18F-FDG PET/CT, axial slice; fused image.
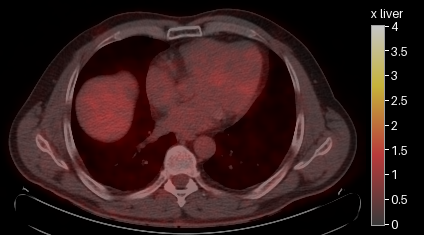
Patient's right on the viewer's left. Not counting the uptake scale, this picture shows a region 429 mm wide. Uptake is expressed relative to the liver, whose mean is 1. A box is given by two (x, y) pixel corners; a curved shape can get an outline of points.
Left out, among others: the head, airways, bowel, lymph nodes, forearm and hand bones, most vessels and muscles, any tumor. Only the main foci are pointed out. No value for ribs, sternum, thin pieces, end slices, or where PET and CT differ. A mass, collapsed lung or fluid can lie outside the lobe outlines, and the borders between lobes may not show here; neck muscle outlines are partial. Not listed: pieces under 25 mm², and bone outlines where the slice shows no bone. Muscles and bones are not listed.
Level of the lung bases and upper abdomen.
| Structure | Location | Uptake |
|---|---|---|
| liver | (76, 73)-(136, 140) | mean uptake on this slice 0.9 times the whole liver's mean |
| lower lobe of the left lung | (204, 113)-(295, 189) | about 0.3 x liver |
| lower lobe of the right lung | (72, 106)-(175, 190) | about 0.5 x liver |
| middle lobe of the right lung | outline (130, 37) (145, 37) (167, 45) (149, 60) (144, 74) (143, 88) (149, 109) (138, 105) (140, 85) (136, 76) (126, 68) (86, 77) (74, 89) (82, 69) (100, 49) | about 0.2 x liver |
| upper lobe of the left lung | (247, 51)-(294, 114) | about 0.2 x liver |
| heart muscle | outline (241, 42) (251, 44) (259, 52) (261, 74) (255, 93) (246, 108) (236, 116) (222, 118) (219, 114) (233, 108) (242, 99) (251, 82) (255, 66) (252, 54) (245, 49) (234, 50) (221, 61) (210, 78) (196, 79) (196, 76) (219, 52) | about 0.7 x liver |
| left atrium | (162, 96)-(218, 134) | about 0.6 x liver |
| right atrium | (144, 64)-(175, 109) | about 0.6 x liver |
| left ventricle | (193, 50)-(254, 113) | about 0.7 x liver |
| right ventricle | (168, 39)-(229, 76) | about 0.5 x liver |
| aorta | (194, 136)-(216, 158) | about 0.7 x liver |